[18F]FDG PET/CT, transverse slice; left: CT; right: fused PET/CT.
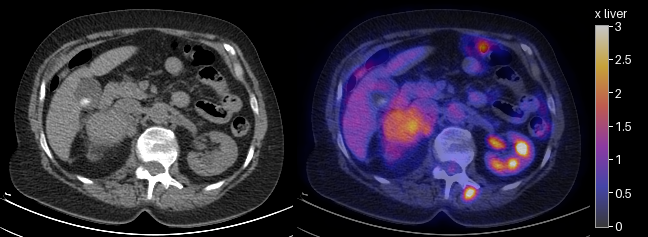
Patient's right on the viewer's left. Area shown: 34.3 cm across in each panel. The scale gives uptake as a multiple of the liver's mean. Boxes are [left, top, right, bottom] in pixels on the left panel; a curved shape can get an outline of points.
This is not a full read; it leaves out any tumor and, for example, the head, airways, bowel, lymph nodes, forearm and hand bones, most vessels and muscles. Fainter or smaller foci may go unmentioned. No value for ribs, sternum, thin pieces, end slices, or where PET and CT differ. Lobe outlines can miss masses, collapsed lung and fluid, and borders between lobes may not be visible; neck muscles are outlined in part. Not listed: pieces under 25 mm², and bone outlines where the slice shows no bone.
Abdomen.
The right adrenal is at [126, 126, 136, 137]. Gallbladder [75, 79, 101, 108]: about 0.8 x liver. The left kidney is at [187, 131, 237, 175], about 2.0 x liver. Liver, outline 125,45 137,47 136,52 104,74 79,80 74,96 81,106 81,126 70,144 67,160 61,160 50,146 46,133 46,117 53,94 62,81 75,70 88,67 100,54, mean uptake on this slice 1.0 times the whole liver's mean. Pancreas [114, 80, 145, 98]: about 0.9 x liver. Aorta [149, 103, 168, 123]: about 0.9 x liver. IVC [115, 98, 140, 128]: about 0.9 x liver. Left paraspinal muscles, [155, 187, 203, 210], about 0.3 x liver outside the focus. Right paraspinal muscles [95, 180, 145, 205]: about 0.3 x liver. The right psoas muscle is at [129, 156, 133, 162]. Vertebrae (parts of two levels): [138, 127, 173, 149] and [144, 150, 176, 168] and outline 142,172 147,172 152,177 166,172 181,187 173,184 166,187 157,180 154,182 151,196 148,198 149,181 138,176. Right ribs at [41, 133, 50, 157] and [77, 176, 91, 183]. The left ribs are at [251, 97, 257, 112] and [245, 147, 253, 166] and [206, 181, 223, 189].
Increased uptake in or close to the left kidney lies at [193, 139, 203, 146], [211, 159, 220, 168] and [218, 141, 230, 155]; highest among them: peak above the display maximum of 3 x liver.
Focal uptake in the left paraspinal muscles, at [168, 188, 177, 198]: peak above the display maximum of 3 x liver.
Further areas of uptake in the abdomen or pelvis: [108, 120, 120, 131] and [183, 44, 188, 49]; brightest of these: up to 2.4 x liver.